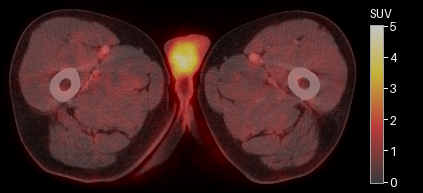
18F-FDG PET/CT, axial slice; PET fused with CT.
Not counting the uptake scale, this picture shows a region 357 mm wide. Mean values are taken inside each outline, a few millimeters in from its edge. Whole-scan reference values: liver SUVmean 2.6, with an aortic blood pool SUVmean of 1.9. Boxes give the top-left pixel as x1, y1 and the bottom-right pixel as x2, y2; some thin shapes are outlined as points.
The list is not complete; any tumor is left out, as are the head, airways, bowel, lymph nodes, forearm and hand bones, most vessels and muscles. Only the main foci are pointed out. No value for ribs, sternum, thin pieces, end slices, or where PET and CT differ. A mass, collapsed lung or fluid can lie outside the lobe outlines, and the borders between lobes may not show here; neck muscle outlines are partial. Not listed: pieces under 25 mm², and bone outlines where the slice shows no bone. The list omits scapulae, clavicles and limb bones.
Upper thighs.
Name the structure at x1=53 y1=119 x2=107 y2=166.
Right gluteus maximus, mean SUV 0.5.
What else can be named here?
Left gluteus maximus: x1=276 y1=116 x2=315 y2=161; mean SUV 0.5
Focal uptake in the region below the hip bones, near the midline, at x1=174 y1=54 x2=191 y2=68: SUV up to 4.6 here.